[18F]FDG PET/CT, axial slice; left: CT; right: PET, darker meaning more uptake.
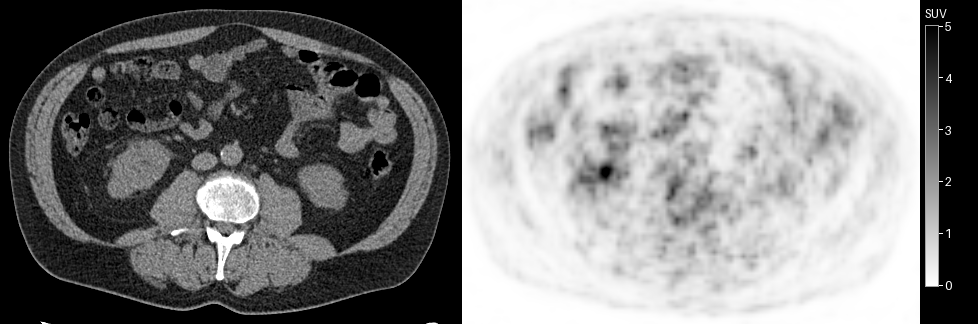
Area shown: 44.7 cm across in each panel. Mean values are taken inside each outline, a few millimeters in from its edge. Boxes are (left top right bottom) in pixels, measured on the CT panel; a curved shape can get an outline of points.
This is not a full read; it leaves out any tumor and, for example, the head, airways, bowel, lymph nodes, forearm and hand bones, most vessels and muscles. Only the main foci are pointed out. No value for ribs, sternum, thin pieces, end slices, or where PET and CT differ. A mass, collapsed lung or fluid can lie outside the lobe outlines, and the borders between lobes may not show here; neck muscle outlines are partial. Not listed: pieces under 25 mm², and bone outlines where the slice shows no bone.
The slice passes through the abdomen.
Left kidney: (299 164 344 206). Right kidney (108 140 169 197): SUVmean about 2.5. Aorta, (221 143 243 165), SUVmean about 1.7. Inferior vena cava, (192 152 217 169), SUVmean about 1.6. The left deep back muscles are at (228 243 306 291), SUVmean about 0.8. The right deep back muscles are at (135 238 215 286), SUVmean about 0.7. The left psoas is at (261 178 298 233), SUVmean about 1.0. Right psoas (153 172 197 225): SUVmean about 0.9. Vertebra, (196 178 258 222) and (172 229 181 234) and outline 208,230 217,232 224,238 241,234 240,242 233,243 224,258 221,279 216,277 219,265 218,243 210,240, SUVmean about 2.1.
Increased uptake in or close to the right kidney lies at (138 166 149 179); peak over SUV 5, where the scale ends.